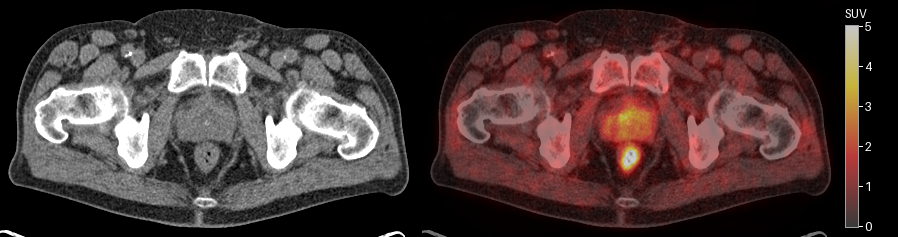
18F-FDG PET/CT, axial view; left: CT; right: fused PET/CT.
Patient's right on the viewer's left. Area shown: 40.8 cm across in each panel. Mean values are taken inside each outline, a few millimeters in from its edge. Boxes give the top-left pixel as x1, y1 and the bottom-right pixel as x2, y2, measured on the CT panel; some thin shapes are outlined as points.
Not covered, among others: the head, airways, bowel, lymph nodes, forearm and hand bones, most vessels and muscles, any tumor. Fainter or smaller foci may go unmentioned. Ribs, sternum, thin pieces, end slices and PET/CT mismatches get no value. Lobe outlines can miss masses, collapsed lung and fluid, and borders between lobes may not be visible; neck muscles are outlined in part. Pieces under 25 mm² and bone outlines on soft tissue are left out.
Pelvic level.
Structures:
Left femoral artery: x1=284 y1=48 x2=297 y2=63
Right femoral artery: x1=122 y1=44 x2=132 y2=57
Left femoral vein: x1=270 y1=52 x2=284 y2=67
Right femoral vein: x1=131 y1=48 x2=144 y2=63
Left gluteus maximus: x1=228 y1=155 x2=394 y2=208; SUVmean 0.7
Right gluteus maximus: x1=27 y1=142 x2=180 y2=204; SUVmean 0.8
Left iliopsoas: x1=302 y1=58 x2=338 y2=94; SUVmean 0.9
Right iliopsoas: x1=87 y1=55 x2=118 y2=77; SUVmean 0.7
Left ischium: x1=265 y1=115 x2=301 y2=169; SUVmean 0.9
Left pubic bone: x1=210 y1=53 x2=246 y2=94; SUVmean 1.3
Right ischium: x1=116 y1=113 x2=149 y2=168; SUVmean 1.0
Right pubic bone: x1=168 y1=52 x2=204 y2=92; SUVmean 1.4
Coccyx or lowest sacrum: x1=195 y1=198 x2=214 y2=206
Left femur: x1=285 y1=87 x2=378 y2=159; SUVmean 0.5
Right femur: x1=35 y1=84 x2=128 y2=143; SUVmean 0.5
There is increased uptake outside the named organs at x1=201 y1=149 x2=214 y2=166 (peak above SUV 5, the top of the scale).